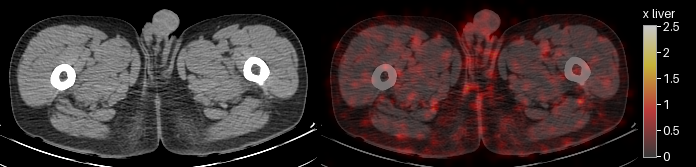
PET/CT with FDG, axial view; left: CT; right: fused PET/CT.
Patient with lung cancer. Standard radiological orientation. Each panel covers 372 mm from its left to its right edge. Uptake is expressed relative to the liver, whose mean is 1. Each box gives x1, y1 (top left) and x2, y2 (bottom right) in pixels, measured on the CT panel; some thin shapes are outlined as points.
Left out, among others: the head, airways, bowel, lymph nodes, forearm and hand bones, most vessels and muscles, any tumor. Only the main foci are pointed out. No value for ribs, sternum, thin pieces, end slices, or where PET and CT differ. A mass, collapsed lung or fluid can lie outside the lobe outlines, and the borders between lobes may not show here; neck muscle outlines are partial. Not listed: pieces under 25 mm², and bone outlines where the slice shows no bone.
Level of the upper thighs, below the pelvic bones.
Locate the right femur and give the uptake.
At x1=50 y1=64 x2=75 y2=90; mean uptake 0.1 times the liver's.
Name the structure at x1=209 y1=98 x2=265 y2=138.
Left gluteus maximus, mean uptake 0.2 times the liver's.
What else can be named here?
Right gluteus maximus: x1=53 y1=105 x2=106 y2=136; mean uptake 0.2 times the liver's
Left femur: x1=243 y1=57 x2=269 y2=84; mean uptake 0.3 times the liver's